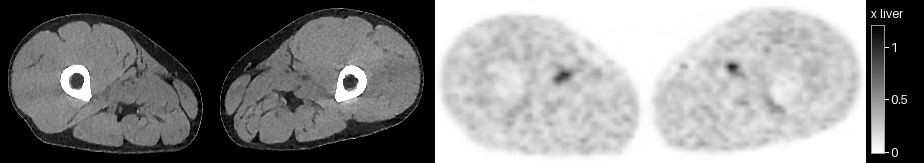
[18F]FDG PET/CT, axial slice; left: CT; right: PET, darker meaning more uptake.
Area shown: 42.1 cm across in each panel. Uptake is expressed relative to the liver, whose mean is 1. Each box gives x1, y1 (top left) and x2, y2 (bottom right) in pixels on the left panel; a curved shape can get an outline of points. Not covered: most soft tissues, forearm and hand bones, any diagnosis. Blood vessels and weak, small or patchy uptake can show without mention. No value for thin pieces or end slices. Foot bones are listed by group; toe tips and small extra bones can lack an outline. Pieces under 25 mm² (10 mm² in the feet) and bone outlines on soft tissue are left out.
Thighs.
Outlined structures:
Left femur: x1=335 y1=65 x2=367 y2=101; mean uptake 0.1 times the liver's
Right femur: x1=60 y1=63 x2=91 y2=101; mean uptake 0.1 times the liver's